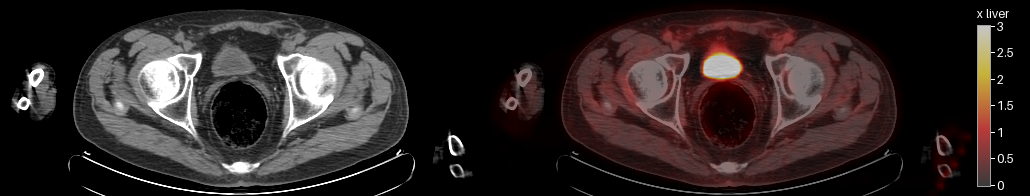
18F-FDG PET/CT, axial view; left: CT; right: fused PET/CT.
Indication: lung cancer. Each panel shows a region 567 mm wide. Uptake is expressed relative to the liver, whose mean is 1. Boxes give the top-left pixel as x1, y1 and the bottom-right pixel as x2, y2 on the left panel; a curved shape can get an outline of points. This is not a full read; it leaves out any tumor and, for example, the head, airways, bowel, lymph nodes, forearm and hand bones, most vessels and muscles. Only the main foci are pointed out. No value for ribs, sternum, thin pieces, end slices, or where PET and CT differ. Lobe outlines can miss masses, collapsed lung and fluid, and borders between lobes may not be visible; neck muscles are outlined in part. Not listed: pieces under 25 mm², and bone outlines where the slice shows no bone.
The slice passes through the pelvis.
Bladder x1=212 y1=46 x2=254 y2=75: peak above the display maximum of 3 x liver. Left external iliac or femoral artery at x1=294 y1=34 x2=304 y2=43. Right external iliac or femoral artery at x1=175 y1=34 x2=183 y2=42. Left external iliac or femoral vein: x1=285 y1=41 x2=295 y2=52. Right external iliac or femoral vein: x1=183 y1=41 x2=192 y2=51. Left gluteus maximus, outline 373,115 379,121 375,131 366,140 279,171 263,170 267,163 298,141, about 0.2 x liver. The right gluteus maximus is at outline 103,114 128,120 178,140 204,155 219,170 216,174 208,174 165,155 128,144 106,129 102,122, about 0.3 x liver. Left gluteus medius outline 375,77 385,86 381,99 367,114 352,117 366,104 370,96 369,85: about 0.2 x liver. Right gluteus medius, x1=88 y1=69 x2=118 y2=112, about 0.4 x liver. The left gluteus minimus is at x1=336 y1=66 x2=364 y2=109, about 0.3 x liver. The right gluteus minimus is at outline 121,71 125,91 145,106 147,111 137,109 113,94 114,81. Left iliopsoas muscle, x1=301 y1=34 x2=343 y2=56, about 0.3 x liver. Right iliopsoas muscle, x1=137 y1=34 x2=176 y2=54, about 0.3 x liver. Left iliac bone and acetabulum x1=278 y1=54 x2=332 y2=134: about 0.2 x liver. Right pelvic bone around the acetabulum, x1=149 y1=54 x2=200 y2=134, about 0.2 x liver. Coccyx or lowest sacrum: x1=224 y1=163 x2=257 y2=172. Left femur, x1=301 y1=62 x2=336 y2=97, about 0.1 x liver. Right femur, x1=139 y1=59 x2=179 y2=101, about 0.1 x liver.